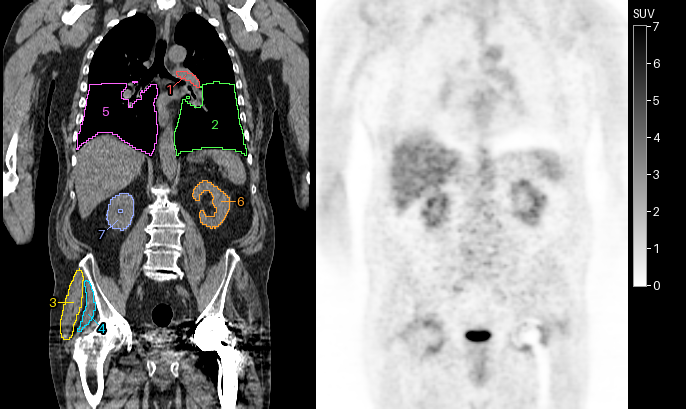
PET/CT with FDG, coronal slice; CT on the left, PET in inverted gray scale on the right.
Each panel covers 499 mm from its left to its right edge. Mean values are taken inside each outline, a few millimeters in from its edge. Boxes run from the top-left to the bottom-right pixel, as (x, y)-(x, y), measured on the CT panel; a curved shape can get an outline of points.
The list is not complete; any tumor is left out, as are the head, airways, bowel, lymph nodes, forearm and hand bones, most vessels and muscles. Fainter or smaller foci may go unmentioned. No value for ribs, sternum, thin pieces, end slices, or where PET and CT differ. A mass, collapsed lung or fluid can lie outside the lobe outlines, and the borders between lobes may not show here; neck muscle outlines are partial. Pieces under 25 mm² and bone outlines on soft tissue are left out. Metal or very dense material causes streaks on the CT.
The plane lies in the back part of the trunk.
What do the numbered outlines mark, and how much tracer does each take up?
1: pulmonary artery, SUVmean 1.9
2: left lower lobe, SUVmean 0.4
3: right gluteus medius, SUVmean 0.8
4: right gluteus minimus, SUVmean 0.8
5: right lower lobe, SUVmean 0.6
6: left kidney, SUVmean 2.9
7: right kidney, SUVmean 3.1
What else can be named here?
Right adrenal gland: (135, 171)-(142, 177)
Urinary bladder: (145, 330)-(171, 342); peak above SUV 7, the top of the scale
Liver: (75, 135)-(143, 219); SUVmean 2.9
Left upper lobe: (174, 13)-(234, 85); SUVmean 0.5
Right upper lobe: (88, 15)-(154, 83); SUVmean 0.5
Spleen: (200, 150)-(246, 183); SUVmean 2.1
Stomach: (188, 154)-(201, 160)
Left atrium: (159, 99)-(163, 106)
Aorta: (159, 116)-(175, 179) and (169, 47)-(185, 61); SUVmean 2.0
Left iliac vein: (177, 285)-(189, 297)
Right iliac vein: (138, 287)-(140, 292)
Left gluteus medius: (235, 263)-(258, 320); SUVmean 0.8
Left gluteus minimus: (225, 287)-(239, 324); SUVmean 0.9
Left iliopsoas: (182, 210)-(225, 309); SUVmean 0.9
Right iliopsoas: outline (140, 216) (143, 218) (142, 230) (144, 233) (142, 258) (138, 263) (135, 277) (123, 300) (123, 310) (118, 312) (99, 286) (96, 279) (96, 270) (102, 276) (116, 283) (119, 282) (124, 238) (129, 234) (130, 229); SUVmean 0.8
Left hip bone: outline (228, 248) (234, 250) (238, 260) (229, 276) (221, 310) (225, 327) (208, 322) (195, 342) (191, 338) (194, 335) (193, 330) (195, 329) (197, 317) (208, 305) (224, 277) (226, 251); SUVmean 0.9
Left pubic bone: (171, 362)-(178, 376)
Right ilium and acetabulum: outline (87, 253) (91, 253) (93, 257) (93, 273) (99, 288) (107, 298) (107, 301) (128, 323) (132, 340) (129, 350) (127, 350) (126, 341) (122, 340) (122, 336) (118, 331) (102, 329) (97, 325) (100, 315) (94, 291) (82, 266) (79, 265); SUVmean 1.7
Right pubic bone: (147, 360)-(154, 376)
Sacrum: (146, 272)-(175, 280); SUVmean 1.6
Left femur: (194, 321)-(236, 408); SUVmean 0.5
Right femur: (73, 325)-(124, 408); SUVmean 0.9
Left humerus: (307, 174)-(308, 179)
Right humerus: (2, 131)-(17, 185); SUVmean 1.0
Left scapula: (230, 0)-(256, 31); SUVmean 0.8
Right scapula: (62, 0)-(90, 25); SUVmean 1.0
Vertebrae (parts of six levels): (157, 0)-(173, 7) and (160, 6)-(170, 8) and (149, 188)-(174, 207) and (147, 208)-(182, 228) and (145, 229)-(182, 249) and (143, 250)-(182, 275); SUVmean 1.5
Right ribs: (127, 9)-(134, 16) and (107, 21)-(118, 27) and (96, 36)-(101, 42) and (87, 51)-(92, 57) and (83, 66)-(87, 74) and (80, 83)-(85, 91) and (79, 98)-(84, 106) and (76, 114)-(82, 123) and (73, 131)-(76, 142) and (72, 156)-(75, 164) and (70, 191)-(73, 196)
Left ribs: (196, 8)-(202, 14) and (209, 19)-(217, 25) and (218, 34)-(224, 40) and (228, 49)-(232, 55) and (232, 64)-(237, 72) and (236, 81)-(240, 87) and (237, 96)-(243, 104) and (240, 113)-(245, 121) and (244, 131)-(248, 140) and (247, 154)-(250, 162) and (251, 184)-(255, 192)
Increased uptake in or close to the left kidney lies at (214, 210)-(217, 211) and (219, 203)-(221, 205); brightest of these: peak SUV 4.2 in this picture. Increased uptake in or close to the right kidney lies at (108, 212)-(111, 213), (112, 199)-(118, 205) and (126, 199)-(129, 205); highest among them: peak SUV 4.9 in this picture.